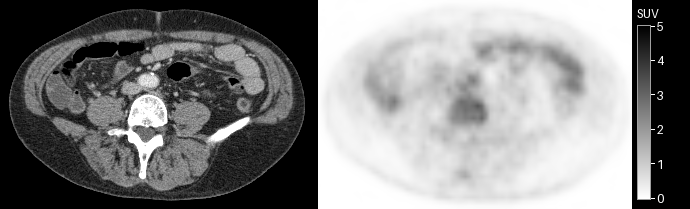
18F-FDG PET/CT, transverse slice; CT on the left, PET in inverted gray scale on the right.
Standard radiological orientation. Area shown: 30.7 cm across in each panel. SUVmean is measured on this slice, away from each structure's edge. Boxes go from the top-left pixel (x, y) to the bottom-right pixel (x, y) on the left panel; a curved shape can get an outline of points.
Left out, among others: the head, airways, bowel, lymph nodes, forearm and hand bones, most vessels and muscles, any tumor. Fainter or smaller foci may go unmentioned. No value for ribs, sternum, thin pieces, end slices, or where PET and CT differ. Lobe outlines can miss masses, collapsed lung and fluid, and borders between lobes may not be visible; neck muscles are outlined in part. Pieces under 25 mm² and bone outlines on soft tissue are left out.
Level of the iliac crests.
Anatomy and uptake:
Aorta: (148, 76) to (151, 86)
Left common iliac artery: (151, 78) to (158, 86)
Right common iliac artery: (139, 75) to (147, 85)
Inferior vena cava: (122, 82) to (141, 94)
Left deep back muscles: (151, 142) to (208, 188); SUVmean 0.7
Right deep back muscles: (83, 138) to (136, 183); SUVmean 0.6
Left psoas: (174, 101) to (207, 131); SUVmean 0.8
Right psoas: (88, 96) to (124, 125); SUVmean 0.7
Left ilium: outline (243, 118) (248, 118) (248, 121) (238, 129) (220, 140) (208, 141) (218, 130) (224, 129)
Vertebra: (128, 95) to (167, 126) and outline (110, 130) (131, 131) (144, 143) (161, 137) (161, 145) (152, 149) (148, 155) (144, 177) (139, 175) (140, 155) (136, 144) (129, 141) (126, 133) (111, 134) (108, 132); SUVmean 2.5